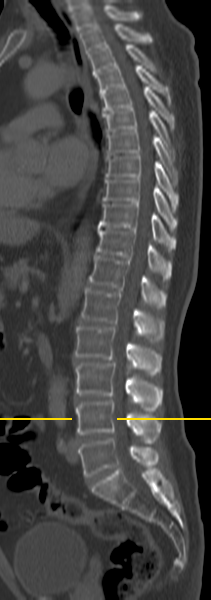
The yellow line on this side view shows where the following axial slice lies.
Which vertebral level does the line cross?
The slice is at L4.
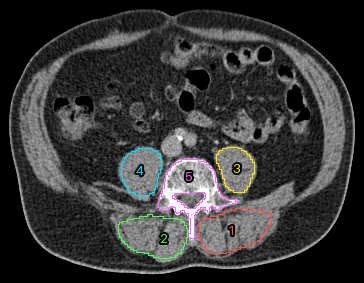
Axial CT, soft-tissue window.
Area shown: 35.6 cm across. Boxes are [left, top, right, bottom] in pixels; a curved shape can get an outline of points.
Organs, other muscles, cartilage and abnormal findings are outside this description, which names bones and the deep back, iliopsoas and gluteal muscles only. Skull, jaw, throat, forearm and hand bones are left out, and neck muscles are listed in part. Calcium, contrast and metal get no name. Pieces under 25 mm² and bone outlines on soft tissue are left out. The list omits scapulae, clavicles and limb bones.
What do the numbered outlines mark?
1: left paraspinal muscles
2: right paraspinal muscles
3: left psoas muscle
4: right psoas muscle
5: L4